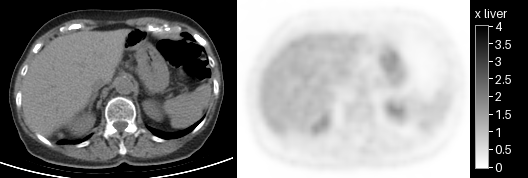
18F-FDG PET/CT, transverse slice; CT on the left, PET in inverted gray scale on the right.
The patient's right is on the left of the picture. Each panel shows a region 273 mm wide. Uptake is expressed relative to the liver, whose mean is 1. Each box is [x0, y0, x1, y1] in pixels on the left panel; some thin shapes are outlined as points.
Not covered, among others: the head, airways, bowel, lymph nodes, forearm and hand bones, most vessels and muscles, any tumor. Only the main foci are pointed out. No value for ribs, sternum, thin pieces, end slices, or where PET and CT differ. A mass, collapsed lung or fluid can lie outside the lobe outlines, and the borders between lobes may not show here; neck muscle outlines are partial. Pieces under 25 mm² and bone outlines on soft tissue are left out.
Level of the lung bases and upper abdomen.
Right adrenal gland at [88, 90, 97, 109]. Left kidney [143, 100, 161, 119]: mean uptake 1.3 times the liver's. The right kidney is at [69, 113, 95, 134], mean uptake 1.5 times the liver's. Liver, [23, 28, 129, 135], here 1.0 times the whole liver's mean. The left lower lobe is at outline 196,123 196,126 186,134 177,137 157,136 150,130 151,128 159,132 174,133 183,131 and [182, 33, 192, 39]. The spleen is at [164, 83, 211, 127], mean uptake 0.6 times the liver's. Stomach [127, 31, 169, 91]: mean uptake 1.1 times the liver's. Aorta, [115, 77, 133, 94], mean uptake 0.7 times the liver's. Inferior vena cava: [93, 80, 106, 90]. Left deep back muscles [127, 136, 174, 155]: mean uptake 0.5 times the liver's. Right deep back muscles, [71, 140, 117, 158], mean uptake 0.4 times the liver's. Vertebrae (parts of two levels) [104, 97, 143, 137] and [120, 143, 125, 154]: mean uptake 0.7 times the liver's. The right ribs are at [22, 66, 26, 74] and [16, 92, 20, 106] and [37, 134, 50, 145] and [76, 142, 88, 146]. Left ribs: [209, 58, 214, 66] and [214, 81, 218, 94] and [193, 121, 203, 132] and [152, 137, 163, 141].